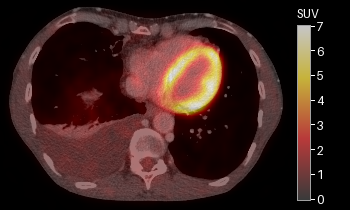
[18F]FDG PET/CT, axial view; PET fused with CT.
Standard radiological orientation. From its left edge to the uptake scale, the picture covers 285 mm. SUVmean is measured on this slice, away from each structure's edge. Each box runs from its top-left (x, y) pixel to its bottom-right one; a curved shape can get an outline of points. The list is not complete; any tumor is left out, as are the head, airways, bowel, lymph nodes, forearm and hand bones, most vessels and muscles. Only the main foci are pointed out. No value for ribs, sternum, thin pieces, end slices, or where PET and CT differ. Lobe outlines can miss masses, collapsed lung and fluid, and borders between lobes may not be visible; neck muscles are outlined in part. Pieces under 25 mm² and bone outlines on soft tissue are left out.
The slice passes through the chest.
| Structure | Location | Uptake |
|---|---|---|
| lower lobe of the left lung | (169, 102) to (255, 178) | mean SUV 0.4 |
| lower lobe of the right lung | (32, 50) to (145, 133) | mean SUV 0.6 |
| middle lobe of the right lung | (41, 114) to (134, 176) and (42, 22) to (121, 76) | mean SUV 0.7 |
| upper lobe of the left lung | (192, 28) to (258, 123) | mean SUV 0.3 |
| heart muscle | outline (206, 45) (220, 53) (223, 81) (217, 95) (206, 106) (186, 109) (179, 102) (197, 102) (215, 86) (218, 76) (216, 57) (211, 52) (202, 53) (172, 80) (169, 87) (167, 74) (190, 51) | mean SUV 6.2 |
| left atrium | (166, 91) to (177, 101) | - |
| right atrium | (129, 51) to (165, 93) | mean SUV 1.5 |
| left ventricle | (170, 53) to (217, 103) | mean SUV 2.8 |
| right ventricle | (149, 34) to (205, 76) | mean SUV 1.6 |
| aorta | (153, 113) to (174, 132) | mean SUV 1.2 |
| IVC | (126, 77) to (145, 96) | - |
| left paraspinal muscles | (153, 176) to (200, 196) | mean SUV 0.7 |
| right paraspinal muscles | (102, 176) to (143, 195) | mean SUV 0.6 |
| sternum | (135, 26) to (149, 33) | - |
| vertebrae (parts of two levels) | (130, 128) to (154, 167) and (153, 161) to (165, 169) and (132, 168) to (166, 187) | - |
| right ribs | (56, 14) to (75, 26) and (29, 48) to (38, 64) and (25, 85) to (31, 101) and (30, 114) to (35, 133) and (44, 154) to (60, 175) and (76, 182) to (95, 187) | - |
| left ribs | (213, 20) to (235, 33) and (250, 51) to (260, 66) and (258, 82) to (265, 98) and (258, 111) to (262, 126) and (244, 144) to (254, 164) and (209, 177) to (228, 186) | - |